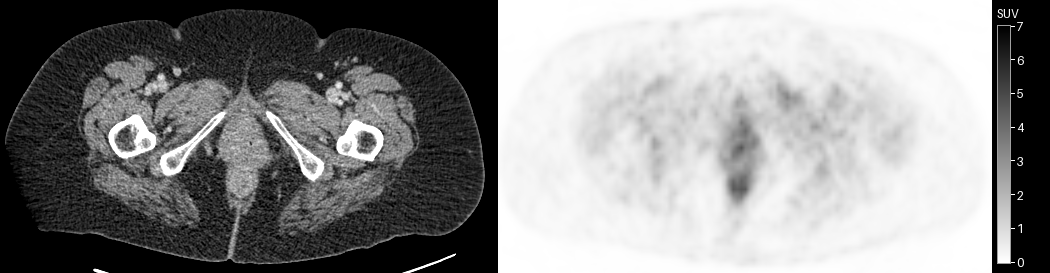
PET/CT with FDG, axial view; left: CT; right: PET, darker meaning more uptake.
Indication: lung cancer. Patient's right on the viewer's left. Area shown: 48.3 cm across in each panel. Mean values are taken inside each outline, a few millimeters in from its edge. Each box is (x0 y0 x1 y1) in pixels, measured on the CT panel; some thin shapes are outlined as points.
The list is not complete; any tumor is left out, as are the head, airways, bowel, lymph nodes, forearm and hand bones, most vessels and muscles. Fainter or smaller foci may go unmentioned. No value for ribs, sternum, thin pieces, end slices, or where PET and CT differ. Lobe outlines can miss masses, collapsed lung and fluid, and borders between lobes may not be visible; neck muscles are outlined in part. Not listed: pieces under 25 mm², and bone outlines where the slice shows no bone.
Pelvic level.
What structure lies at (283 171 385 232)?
Left gluteus maximus, SUVmean about 0.7.
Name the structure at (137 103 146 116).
Right iliopsoas.
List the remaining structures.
Right gluteus maximus: (95 165 196 223); SUVmean about 0.7
Right femur: (108 114 155 158); SUVmean about 0.8
Left inferior pubic (ischiopubic) ramus and ischium: outline 266,111 274,114 300,146 322,162 322,172 316,178 308,178 301,172 297,157 266,118; SUVmean about 1.1
Right inferior pubic (ischiopubic) ramus and ischium: outline 218,113 225,113 216,126 194,145 182,169 166,175 161,169 161,156 193,139; SUVmean about 1.1
Left femur: (337 120 383 160); SUVmean about 0.9